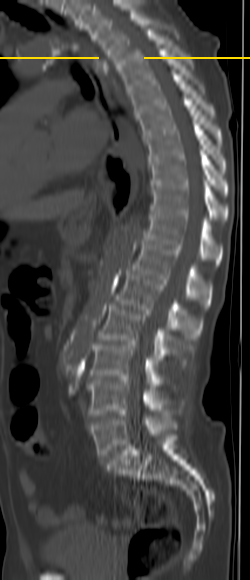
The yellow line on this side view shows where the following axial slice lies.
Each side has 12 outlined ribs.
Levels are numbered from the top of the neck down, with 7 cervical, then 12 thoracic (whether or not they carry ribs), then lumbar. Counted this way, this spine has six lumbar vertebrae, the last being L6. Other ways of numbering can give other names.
The line runs through the body of T5.
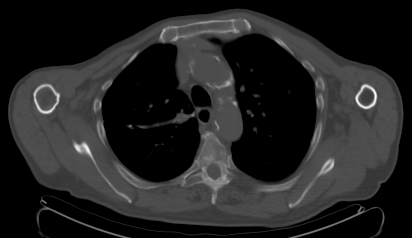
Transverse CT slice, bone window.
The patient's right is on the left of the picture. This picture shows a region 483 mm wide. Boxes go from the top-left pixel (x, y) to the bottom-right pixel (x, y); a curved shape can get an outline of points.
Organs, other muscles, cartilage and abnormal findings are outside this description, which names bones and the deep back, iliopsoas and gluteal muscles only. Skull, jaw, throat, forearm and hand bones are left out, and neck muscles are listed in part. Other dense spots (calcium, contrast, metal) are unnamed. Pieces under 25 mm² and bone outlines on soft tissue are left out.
Labeled structures:
T5: (198, 133) to (225, 164) and (211, 187) to (216, 203)
Part of T6: (182, 160) to (235, 188)
Left rib 2: (274, 38) to (292, 54)
Left rib 3: (302, 62) to (314, 72)
Left rib 4: (316, 78) to (323, 90)
Left rib 5: (317, 96) to (323, 110)
Left rib 6: (308, 124) to (320, 159) and (227, 156) to (233, 167)
Left rib 7: (256, 179) to (295, 191)
Right rib 2: (122, 52) to (136, 68)
Right rib 3: (102, 81) to (111, 91)
Right rib 4: (94, 100) to (100, 113)
Right rib 5: (97, 122) to (105, 145)
Right rib 6: outline (117, 164) (135, 178) (158, 186) (149, 188) (135, 186) (122, 175) (116, 166) and (182, 159) to (200, 180)
Sternum: (176, 19) to (233, 39)
Left humerus: (355, 83) to (376, 108)
Right humerus: (33, 82) to (60, 113)
Left scapula: outline (330, 156) (334, 158) (332, 167) (314, 180) (314, 184) (298, 203) (290, 206) (289, 203) (300, 196) (324, 161)
Right scapula: outline (72, 140) (86, 142) (98, 168) (116, 188) (130, 198) (130, 201) (112, 188) (90, 157) (76, 150)
Left paraspinal muscles: (219, 185) to (250, 203)
Right paraspinal muscles: (176, 185) to (209, 202)